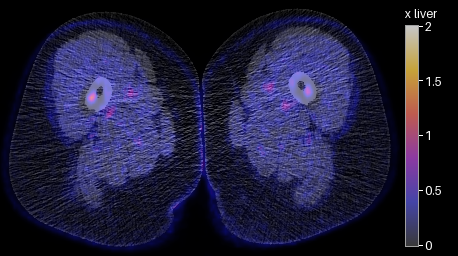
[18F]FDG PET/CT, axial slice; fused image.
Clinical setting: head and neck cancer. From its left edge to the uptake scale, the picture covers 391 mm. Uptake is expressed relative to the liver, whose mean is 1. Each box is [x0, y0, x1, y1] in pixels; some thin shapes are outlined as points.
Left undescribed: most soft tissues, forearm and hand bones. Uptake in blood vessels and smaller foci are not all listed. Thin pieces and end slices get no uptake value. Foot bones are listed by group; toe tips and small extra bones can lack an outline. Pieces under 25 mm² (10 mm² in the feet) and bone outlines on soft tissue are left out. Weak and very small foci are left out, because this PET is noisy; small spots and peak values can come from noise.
Thighs.
Structures:
Left femur: [288, 71, 316, 104]; about 0.3 x liver
Right femur: [85, 76, 111, 111]; about 0.3 x liver